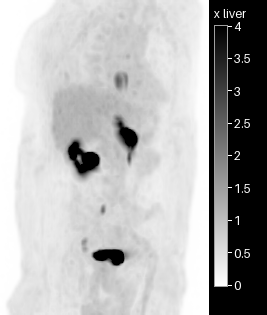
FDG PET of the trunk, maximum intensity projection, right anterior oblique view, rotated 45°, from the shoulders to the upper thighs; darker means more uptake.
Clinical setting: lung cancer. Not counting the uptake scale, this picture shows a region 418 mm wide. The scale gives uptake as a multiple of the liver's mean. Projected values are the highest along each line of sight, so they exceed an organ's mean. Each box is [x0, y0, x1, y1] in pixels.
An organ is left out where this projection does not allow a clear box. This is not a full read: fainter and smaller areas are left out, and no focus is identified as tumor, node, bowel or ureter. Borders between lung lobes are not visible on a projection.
Heart [105, 62, 172, 110]: peak uptake 1.1 times the liver's mean. Liver, [50, 83, 152, 160], projected value about 1.1 x the liver's mean. Left kidney, [107, 114, 142, 168], peak above 4 times the liver's mean, the top of the scale. Right kidney, [60, 134, 97, 185], peak above 4 times the liver's mean, the top of the scale. Urinary bladder [90, 249, 129, 268]: peak above 4 times the liver's mean, the top of the scale.
A focus of increased uptake lies in the left lung field, in or next to the left lower lobe, at [113, 72, 128, 90]; peak uptake 2.5 times the liver's mean.